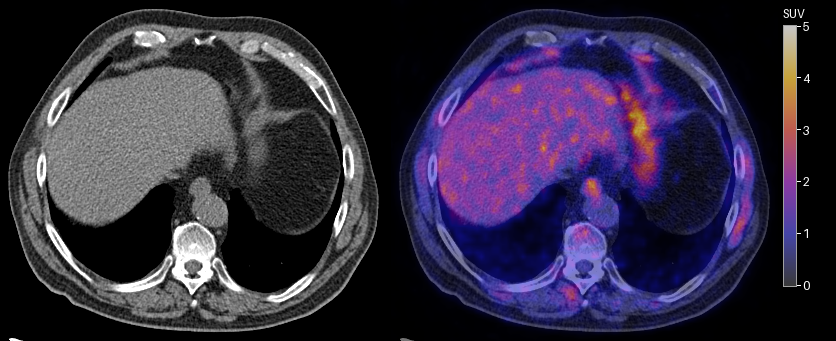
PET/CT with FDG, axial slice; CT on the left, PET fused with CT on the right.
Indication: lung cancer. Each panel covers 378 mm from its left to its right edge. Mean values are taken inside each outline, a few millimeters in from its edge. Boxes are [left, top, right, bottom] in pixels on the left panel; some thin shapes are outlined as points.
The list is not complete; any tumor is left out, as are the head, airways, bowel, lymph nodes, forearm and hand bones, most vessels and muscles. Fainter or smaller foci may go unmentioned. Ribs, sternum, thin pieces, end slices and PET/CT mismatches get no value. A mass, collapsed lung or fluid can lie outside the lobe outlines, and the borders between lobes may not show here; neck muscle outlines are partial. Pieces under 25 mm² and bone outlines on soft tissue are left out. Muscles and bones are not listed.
Lower chest and upper abdomen.
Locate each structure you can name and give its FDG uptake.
Anatomy and uptake:
Liver: [49, 67, 234, 223]; SUVmean 1.8
Left lower lobe: [223, 173, 343, 291] and [333, 138, 342, 157]; SUVmean 0.4, well below the liver
Right lower lobe: [50, 185, 172, 281]; SUVmean 0.6, well below the liver
Right middle lobe: [76, 59, 109, 95]
Left upper lobe: [332, 122, 337, 138]
Stomach: [250, 139, 263, 158]
Aorta: [192, 195, 228, 227]; SUVmean 1.1, below the liver
Inferior vena cava: [159, 165, 178, 180]